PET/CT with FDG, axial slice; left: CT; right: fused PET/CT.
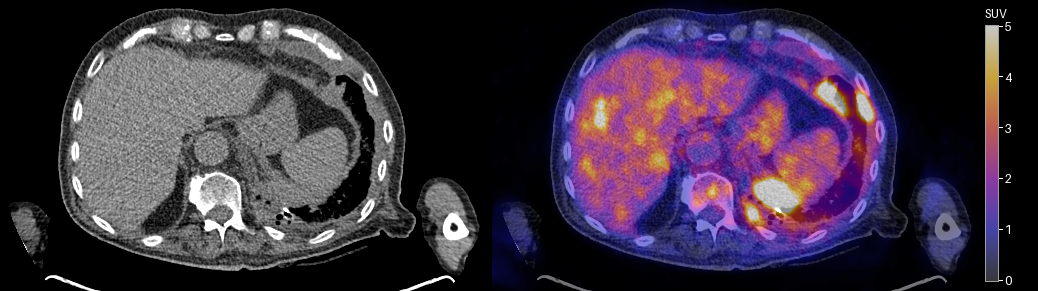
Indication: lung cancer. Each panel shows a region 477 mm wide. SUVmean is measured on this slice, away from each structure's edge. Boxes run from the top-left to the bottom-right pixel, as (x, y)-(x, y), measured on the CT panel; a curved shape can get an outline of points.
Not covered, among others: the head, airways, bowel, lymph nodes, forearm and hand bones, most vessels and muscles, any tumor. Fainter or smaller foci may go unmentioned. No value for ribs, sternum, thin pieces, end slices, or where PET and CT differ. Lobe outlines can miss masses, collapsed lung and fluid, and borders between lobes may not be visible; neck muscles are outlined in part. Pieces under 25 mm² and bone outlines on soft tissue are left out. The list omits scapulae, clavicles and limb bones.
Lower chest and upper abdomen.
The liver is at (78, 46)-(265, 229), mean SUV 2.5 away from the foci. Lower lobe of the left lung at (331, 193)-(366, 217) and (347, 78)-(360, 88). The spleen is at (281, 127)-(348, 195), mean SUV 2.6. Stomach with its contents (238, 92)-(298, 154): mean SUV 2.8; in or next to it: SUV up to 4.2 here. The aorta is at (193, 130)-(228, 165), mean SUV 1.7. The left paraspinal muscles are at (227, 232)-(275, 252), mean SUV 1.0. The right paraspinal muscles are at (170, 229)-(218, 254), mean SUV 0.7. Vertebra, (189, 172)-(251, 240), mean SUV 2.5. Right ribs at (126, 33)-(140, 45) and (89, 52)-(103, 74) and (73, 100)-(81, 120) and (72, 141)-(77, 159) and (73, 176)-(80, 195) and (93, 215)-(112, 232) and (142, 237)-(160, 245). The left ribs are at (319, 46)-(339, 59) and (363, 72)-(375, 94) and (384, 121)-(391, 142) and (378, 160)-(385, 179) and (358, 200)-(374, 220) and (266, 227)-(283, 239) and (310, 230)-(334, 242).
There is a focus of increased uptake in the lower chest or upper abdomen, left of the midline (peak above the display maximum of SUV 5), at (364, 92)-(381, 121). Focal uptake in the lower chest or upper abdomen, left of the midline, at (325, 81)-(356, 115): peak above the display maximum of SUV 5. A focus of increased uptake lies in the liver, at (102, 99)-(114, 128); peak above the display maximum of SUV 5. Focal uptake in the lower chest or upper abdomen, left of the midline, at (255, 205)-(267, 221): peak above the display maximum of SUV 5. There is a focus of increased uptake in the liver (SUV up to 4.5 here), at (162, 155)-(171, 164).
There is increased uptake at (262, 178)-(308, 213) (peak above the display maximum of SUV 5).